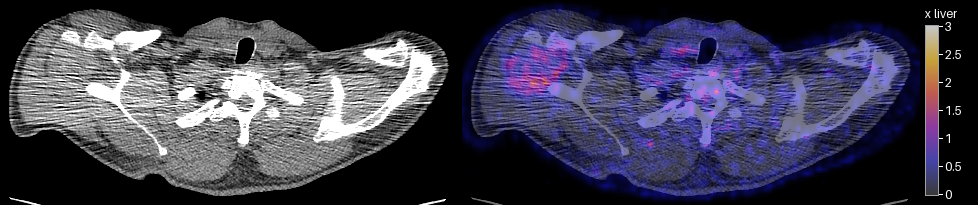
18F-FDG PET/CT, transverse slice; left: CT; right: fused PET/CT.
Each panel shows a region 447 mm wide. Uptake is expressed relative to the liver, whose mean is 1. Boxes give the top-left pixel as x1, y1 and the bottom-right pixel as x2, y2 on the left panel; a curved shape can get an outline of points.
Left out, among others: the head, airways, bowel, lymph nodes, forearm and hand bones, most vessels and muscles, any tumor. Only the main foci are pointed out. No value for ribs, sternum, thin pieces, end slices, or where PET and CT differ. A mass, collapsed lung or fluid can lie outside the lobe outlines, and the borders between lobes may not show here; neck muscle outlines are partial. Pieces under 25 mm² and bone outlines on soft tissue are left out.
Level of the thoracic inlet.
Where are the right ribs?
At x1=221 y1=82 x2=226 y2=90 and x1=180 y1=87 x2=195 y2=100 and outline 213,99 219,101 202,122 188,126 178,123 180,118 186,117.
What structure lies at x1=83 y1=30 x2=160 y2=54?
Right clavicle, mean uptake 0.6 times the liver's.
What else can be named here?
Left clavicle: x1=363 y1=41 x2=408 y2=65; mean uptake 0.5 times the liver's
Left rib: outline 264,80 291,92 302,102 290,103 265,90 262,85
Vertebrae (parts of three levels): x1=246 y1=72 x2=260 y2=79 and x1=229 y1=77 x2=266 y2=143 and x1=210 y1=101 x2=235 y2=122 and x1=267 y1=109 x2=277 y2=116; mean uptake 0.7 times the liver's
Right humerus: x1=61 y1=55 x2=73 y2=67
Left scapula: outline 413,48 428,55 435,68 424,90 409,96 367,129 331,140 317,140 323,117 333,117 339,111 346,121 353,122 375,111 405,79 and x1=330 y1=79 x2=345 y2=106; mean uptake 0.3 times the liver's
Left thyroid lobe: x1=243 y1=32 x2=266 y2=51
Right scapula: outline 121,72 130,75 122,88 121,102 136,122 129,120 113,103 90,94 80,84 82,80 110,83 and x1=56 y1=32 x2=83 y2=68 and x1=105 y1=48 x2=119 y2=63 and x1=88 y1=63 x2=98 y2=72 and x1=158 y1=144 x2=165 y2=154; mean uptake 0.4 times the liver's
Right deep back muscles: x1=206 y1=117 x2=239 y2=149; mean uptake 0.4 times the liver's
Left deep back muscles: x1=252 y1=112 x2=280 y2=145; mean uptake 0.4 times the liver's
Right thyroid lobe: x1=223 y1=32 x2=242 y2=53
There is a focus of increased uptake at the level of the lower neck, 17 cm right of the midline (peak uptake 1.8 times the liver's mean), at x1=68 y1=78 x2=76 y2=86. A focus of increased uptake lies at the level of the lower neck, 15 cm right of the midline, next to the right scapula, at x1=91 y1=70 x2=96 y2=76; peak uptake 1.6 times the liver's mean.